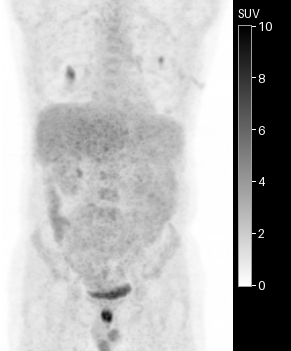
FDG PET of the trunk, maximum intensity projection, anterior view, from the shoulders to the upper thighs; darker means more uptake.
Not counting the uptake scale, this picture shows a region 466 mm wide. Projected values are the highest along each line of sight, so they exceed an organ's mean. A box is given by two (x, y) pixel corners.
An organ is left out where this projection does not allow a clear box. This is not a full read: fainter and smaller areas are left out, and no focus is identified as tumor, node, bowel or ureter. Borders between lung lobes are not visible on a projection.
From top to bottom:
- Liver: (33, 102)-(156, 168); projected value about SUV 3.4
- Spleen: (125, 113)-(182, 168); projected value about SUV 2.7
- Right kidney: (48, 144)-(87, 200); peak SUV 4.4 in this picture
- Urinary bladder: (84, 283)-(132, 306); peak SUV 7.8 in this picture
There is a focus of increased uptake in the right lung field, in or next to the right lower lobe (peak SUV 5.8 in this picture), at (65, 67)-(74, 80). There is a focus of increased uptake in the region below the hip bones, left of the midline (peak SUV 4.6 in this picture), at (107, 329)-(116, 341). Focal uptake in the region below the hip bones, near the midline, at (98, 340)-(107, 350): peak SUV 4.6 in this picture.
Further areas of uptake project over the abdomen or pelvis at (99, 308)-(112, 324); peak SUV 9.6 in this picture.